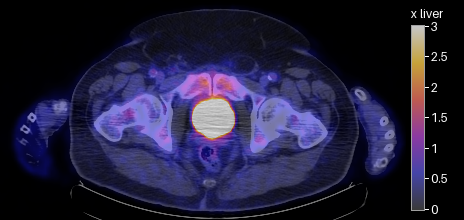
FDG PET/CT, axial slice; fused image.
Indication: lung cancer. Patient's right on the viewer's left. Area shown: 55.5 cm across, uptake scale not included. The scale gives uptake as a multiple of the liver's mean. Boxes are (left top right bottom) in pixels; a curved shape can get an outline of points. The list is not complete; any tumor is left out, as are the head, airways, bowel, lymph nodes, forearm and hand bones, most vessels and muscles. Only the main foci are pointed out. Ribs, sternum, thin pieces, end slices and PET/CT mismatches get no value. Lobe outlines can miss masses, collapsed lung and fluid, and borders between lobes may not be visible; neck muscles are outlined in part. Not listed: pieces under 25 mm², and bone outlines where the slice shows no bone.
The slice passes through the pelvis.
| Structure | Location | Uptake |
|---|---|---|
| urinary bladder | (190 95 233 126) | peak above 3 times the liver's mean, the top of the scale |
| left femoral artery | (268 72 276 81) | - |
| right femoral artery | (149 70 156 77) | - |
| left femoral vein | (259 76 268 85) | - |
| right femoral vein | (156 72 164 80) | - |
| left gluteus maximus | (222 151 318 198) | mean uptake 0.3 times the liver's |
| right gluteus maximus | (104 146 192 195) | mean uptake 0.3 times the liver's |
| left iliopsoas | (280 79 303 108) | mean uptake 0.3 times the liver's |
| right iliopsoas | (124 74 145 95) | mean uptake 0.4 times the liver's |
| left acetabulum, ischium and pubic bone | outline 216,74 234,77 242,86 258,96 255,100 257,103 262,100 260,97 264,98 256,113 279,135 259,151 253,152 250,148 253,108 250,95 246,94 243,99 234,100 222,93 214,94 213,78 | mean uptake 0.9 times the liver's |
| right acetabulum, ischium and pubic bone | outline 201,73 206,73 210,78 209,92 200,92 190,98 181,98 175,93 171,99 169,127 171,150 168,151 142,130 158,122 166,113 167,108 161,95 179,86 188,75 | mean uptake 1.0 times the liver's |
| coccyx or lowest sacrum | (203 180 214 186) | - |
| left femur | (259 97 326 148) | mean uptake 0.5 times the liver's |
| right femur | (94 94 163 141) | mean uptake 0.7 times the liver's |
On PET there is increased uptake at (192 97 234 139), in or next to the urinary bladder (peak above 3 times the liver's mean, the top of the scale).